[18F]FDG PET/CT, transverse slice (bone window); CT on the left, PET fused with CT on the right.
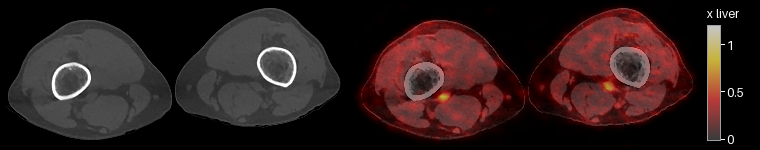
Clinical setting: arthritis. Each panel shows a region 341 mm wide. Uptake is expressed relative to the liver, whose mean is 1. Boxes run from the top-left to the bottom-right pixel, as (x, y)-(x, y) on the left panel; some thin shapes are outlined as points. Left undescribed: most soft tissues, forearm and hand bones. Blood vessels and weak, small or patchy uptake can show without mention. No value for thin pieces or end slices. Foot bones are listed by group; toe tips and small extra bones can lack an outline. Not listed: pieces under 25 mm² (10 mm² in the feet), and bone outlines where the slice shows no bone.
The slice passes through the thighs.
Left femur (256, 45)-(297, 86): mean uptake 0.1 times the liver's. Right femur, (50, 61)-(91, 100), mean uptake 0.1 times the liver's.